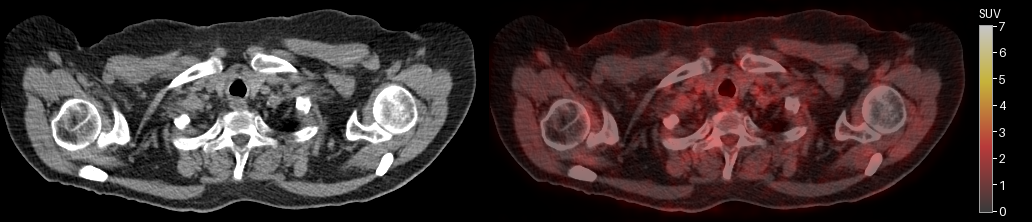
18F-FDG PET/CT, transverse slice; CT on the left, PET fused with CT on the right.
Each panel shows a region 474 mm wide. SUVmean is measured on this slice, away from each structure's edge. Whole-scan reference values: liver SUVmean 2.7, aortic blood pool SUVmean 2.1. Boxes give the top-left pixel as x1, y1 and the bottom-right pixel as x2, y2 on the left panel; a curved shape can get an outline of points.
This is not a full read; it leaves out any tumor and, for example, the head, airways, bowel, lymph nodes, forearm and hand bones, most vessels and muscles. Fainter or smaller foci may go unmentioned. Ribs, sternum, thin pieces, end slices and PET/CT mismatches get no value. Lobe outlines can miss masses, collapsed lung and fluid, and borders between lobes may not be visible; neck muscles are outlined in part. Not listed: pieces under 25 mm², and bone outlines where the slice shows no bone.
The slice passes through the thoracic inlet.
Outlined structures:
- Left thyroid lobe: x1=237 y1=74 x2=263 y2=97
- Right thyroid lobe: x1=215 y1=74 x2=236 y2=96
- Left deep back muscles: x1=248 y1=148 x2=279 y2=177; SUVmean 0.9
- Right deep back muscles: x1=204 y1=150 x2=233 y2=177; SUVmean 0.9
- Left clavicle: x1=252 y1=53 x2=295 y2=72; SUVmean 1.1
- Right clavicle: x1=171 y1=57 x2=221 y2=86; SUVmean 0.8
- Left humerus: x1=373 y1=86 x2=416 y2=134; SUVmean 0.5
- Right humerus: x1=52 y1=99 x2=101 y2=150; SUVmean 0.6
- Left scapula: x1=347 y1=114 x2=394 y2=143 and x1=376 y1=153 x2=392 y2=175; SUVmean 0.8
- Right scapula: x1=94 y1=112 x2=129 y2=148 and x1=81 y1=166 x2=107 y2=181; SUVmean 0.8
- Vertebrae (parts of two levels): x1=224 y1=111 x2=237 y2=123 and outline 251,125 261,136 274,139 276,146 270,144 252,144 249,146 251,134 240,130 247,130 and x1=204 y1=128 x2=236 y2=152 and x1=235 y1=151 x2=248 y2=178
- Right ribs: x1=175 y1=114 x2=188 y2=127 and outline 218,121 221,126 220,131 199,146 184,149 175,144 175,141 199,138
- Left ribs: x1=297 y1=99 x2=310 y2=112 and x1=257 y1=118 x2=265 y2=130 and x1=295 y1=127 x2=316 y2=141